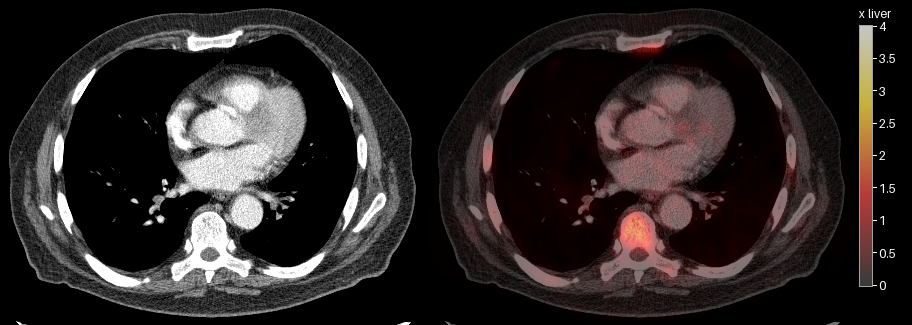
PET/CT with FDG, axial slice; CT on the left, PET fused with CT on the right.
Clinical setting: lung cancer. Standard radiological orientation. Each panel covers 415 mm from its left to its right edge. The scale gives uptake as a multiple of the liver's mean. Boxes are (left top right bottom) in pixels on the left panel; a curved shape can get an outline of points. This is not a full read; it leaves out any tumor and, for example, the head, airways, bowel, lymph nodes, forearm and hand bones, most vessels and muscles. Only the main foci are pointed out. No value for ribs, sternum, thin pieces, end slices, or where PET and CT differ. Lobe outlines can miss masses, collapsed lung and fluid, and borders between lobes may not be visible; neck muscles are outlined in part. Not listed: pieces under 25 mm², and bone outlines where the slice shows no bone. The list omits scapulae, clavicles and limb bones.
Thoracic level.
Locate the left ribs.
At (333 73 351 107) and (358 135 366 167) and (343 188 357 229) and (229 241 235 254) and outline 319,255 322,255 322,258 311,271 295,277 281,277 261,270 269,270 272,267 297,267.
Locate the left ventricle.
At (238 99 292 155).
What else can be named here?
Lower lobe of the right lung: (64 142 206 271); about 0.1 x liver
Aorta: (193 110 235 144) and (230 195 263 229); about 0.4 x liver
Sternum: (189 34 235 50)
Left paraspinal muscles: (215 270 263 288); about 0.2 x liver
Vertebrae (parts of two levels): (172 212 248 280) and (206 272 212 281); about 1.4 x liver
Right paraspinal muscles: (158 270 205 291); about 0.2 x liver
Heart muscle: (239 81 309 164); about 0.2 x liver
Middle lobe of the right lung: (65 50 221 164); about 0.1 x liver
Upper lobe of the right lung: (161 50 206 63)
Right ribs: (72 70 94 103) and (55 135 63 171) and (58 193 71 232) and (185 241 190 253) and outline 87,255 112,272 134,279 138,283 116,284 107,280 93,269 87,260
Left atrium: (187 142 266 189); about 0.4 x liver
Lower lobe of the left lung: (241 178 351 266); about 0.2 x liver
Right atrium: (164 95 195 147); about 0.3 x liver
Right ventricle: (202 71 269 112); about 0.3 x liver
Upper lobe of the left lung: outline 279,35 289,36 308,48 334,81 354,136 355,171 351,184 325,177 304,178 288,184 272,181 289,166 306,138 310,124 309,101 306,93 272,64 227,61 226,58 239,48; about 0.1 x liver